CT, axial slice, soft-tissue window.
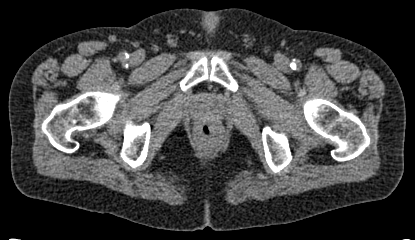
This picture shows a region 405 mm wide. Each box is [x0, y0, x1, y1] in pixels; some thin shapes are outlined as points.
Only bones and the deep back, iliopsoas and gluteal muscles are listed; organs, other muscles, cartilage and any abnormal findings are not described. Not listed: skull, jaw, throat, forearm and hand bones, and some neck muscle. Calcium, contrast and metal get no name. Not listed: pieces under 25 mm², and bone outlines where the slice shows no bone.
Pelvis.
Left ischium: [262, 126, 290, 173]. Left pubic bone at [210, 55, 236, 91]. The right ischium is at [120, 123, 150, 166]. The right pubic bone is at [180, 57, 207, 91]. Left femur at [303, 99, 369, 160]. The right femur is at [42, 91, 119, 152]. The left gluteus maximus is at [230, 160, 373, 203]. Right gluteus maximus at [37, 150, 181, 203]. Left iliopsoas at [307, 67, 336, 97]. Right iliopsoas: [80, 60, 113, 85].